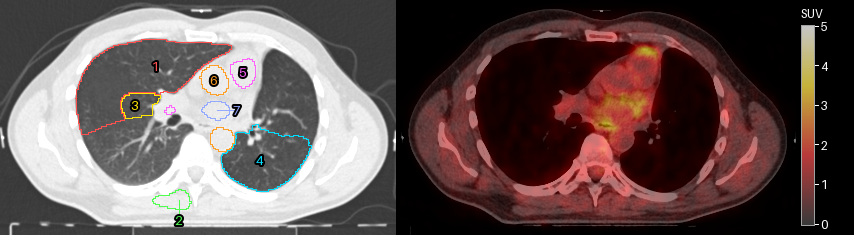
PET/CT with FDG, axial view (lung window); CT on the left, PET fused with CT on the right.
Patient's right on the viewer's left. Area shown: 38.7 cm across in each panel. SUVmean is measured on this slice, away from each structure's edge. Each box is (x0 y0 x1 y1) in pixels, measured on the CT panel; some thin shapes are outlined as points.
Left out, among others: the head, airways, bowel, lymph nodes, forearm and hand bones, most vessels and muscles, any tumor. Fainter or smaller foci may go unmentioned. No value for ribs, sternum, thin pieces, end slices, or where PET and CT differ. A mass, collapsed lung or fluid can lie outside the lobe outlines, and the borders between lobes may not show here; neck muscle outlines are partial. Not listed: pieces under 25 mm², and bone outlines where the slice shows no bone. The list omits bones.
Thoracic level.
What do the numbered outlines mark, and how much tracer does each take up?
1: right upper lobe, SUVmean 0.3
2: right deep back muscles, SUVmean 1.0
3: right middle lobe
4: left lower lobe, SUVmean 0.4
5: pulmonary artery, SUVmean 1.4
6: aorta, SUVmean 1.4
7: left atrium, SUVmean 2.0
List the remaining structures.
Right lower lobe: (82 116 192 184); SUVmean 0.5
Left upper lobe: (252 48 318 144); SUVmean 0.3
Right ventricular outflow tract at its junction with the pulmonary artery: (230 55 248 63)
Left deep back muscles: (199 190 241 212); SUVmean 1.0